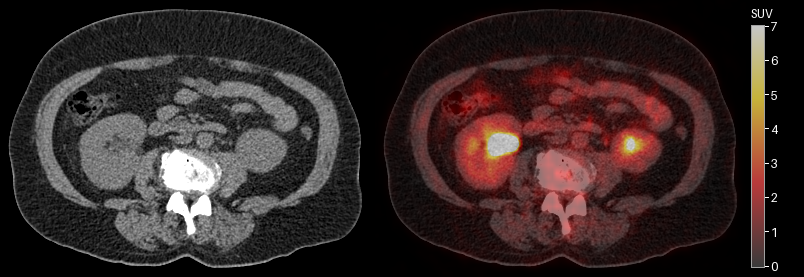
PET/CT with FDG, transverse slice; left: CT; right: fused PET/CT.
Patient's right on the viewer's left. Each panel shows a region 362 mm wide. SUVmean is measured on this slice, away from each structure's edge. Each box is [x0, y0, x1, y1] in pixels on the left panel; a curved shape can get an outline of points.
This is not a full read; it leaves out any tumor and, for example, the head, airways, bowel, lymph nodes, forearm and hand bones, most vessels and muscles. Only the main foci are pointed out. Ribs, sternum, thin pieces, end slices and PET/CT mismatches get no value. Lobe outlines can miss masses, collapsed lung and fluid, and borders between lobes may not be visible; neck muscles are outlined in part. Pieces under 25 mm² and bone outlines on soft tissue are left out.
The slice passes through the abdomen.
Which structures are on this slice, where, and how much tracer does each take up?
On this slice:
Left kidney: [237, 129, 287, 171]; mean SUV 2.2
Right kidney: [80, 114, 145, 188]; mean SUV 2.5
Aorta: [195, 132, 213, 147]; mean SUV 1.6
IVC: [175, 135, 190, 143]
Left paraspinal muscles: [197, 211, 250, 247]; mean SUV 0.8
Right paraspinal muscles: [118, 209, 182, 245]; mean SUV 0.7
Left psoas muscle: [218, 152, 245, 196]; mean SUV 1.1
Right psoas muscle: [135, 151, 156, 196]; mean SUV 0.7
Vertebrae (parts of two levels): [162, 151, 187, 188] and [162, 154, 168, 168] and [215, 163, 221, 177] and [186, 175, 214, 190] and [166, 192, 182, 210] and [198, 195, 210, 214] and [174, 200, 194, 233] and [191, 201, 204, 214]
On PET there is increased uptake at [248, 136, 266, 153], in or next to the left kidney (peak above the display maximum of SUV 7). On PET there is increased uptake at [111, 131, 144, 159], in or next to the right kidney (peak above the display maximum of SUV 7).